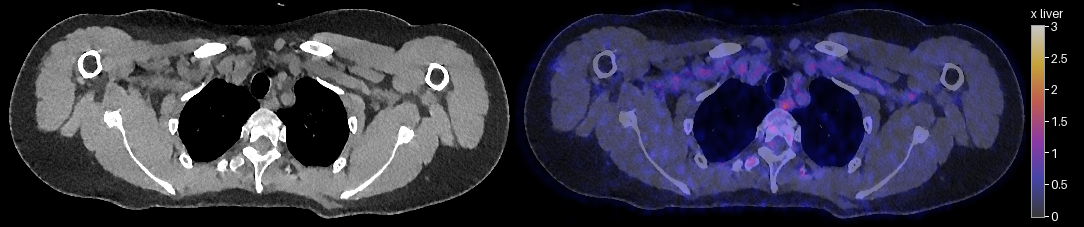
[18F]FDG PET/CT, axial slice; left: CT; right: fused PET/CT.
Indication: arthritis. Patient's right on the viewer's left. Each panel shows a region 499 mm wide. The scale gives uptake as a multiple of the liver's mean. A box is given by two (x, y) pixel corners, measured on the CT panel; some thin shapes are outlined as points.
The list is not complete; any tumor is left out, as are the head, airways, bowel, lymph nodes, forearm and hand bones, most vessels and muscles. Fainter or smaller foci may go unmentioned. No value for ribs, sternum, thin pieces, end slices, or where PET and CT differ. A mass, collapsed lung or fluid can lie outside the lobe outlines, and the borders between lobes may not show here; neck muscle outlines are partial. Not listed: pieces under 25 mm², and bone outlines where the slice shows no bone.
Chest.
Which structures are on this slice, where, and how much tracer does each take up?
| Structure | Location | Uptake |
|---|---|---|
| upper lobe of the left lung | (278, 76)-(349, 167) | about 0.2 x liver |
| upper lobe of the right lung | (177, 78)-(259, 163) | about 0.2 x liver |
| left paraspinal muscles | (263, 163)-(290, 188) | about 0.4 x liver |
| right paraspinal muscles | (227, 163)-(253, 187) | about 0.3 x liver |
| left clavicle | (295, 41)-(331, 55) | about 0.3 x liver |
| right clavicle | (195, 42)-(228, 57) | about 0.3 x liver |
| left humerus | (426, 62)-(449, 89) | about 0.1 x liver |
| right humerus | (77, 50)-(101, 77) | about 0.2 x liver |
| left scapula | outline (403, 127) (412, 131) (411, 141) (397, 148) (388, 166) (365, 189) (344, 198) (344, 193) (365, 184) (386, 166) (397, 146) (398, 136) | - |
| right scapula | outline (112, 111) (118, 111) (121, 116) (125, 140) (134, 158) (158, 181) (170, 185) (173, 192) (166, 192) (152, 181) (132, 160) (122, 134) (106, 126) (105, 116) | about 0.3 x liver |
| vertebrae (parts of three levels) | (249, 110)-(279, 124) and (251, 125)-(279, 144) and outline (244, 148) (254, 151) (258, 159) (267, 156) (271, 151) (279, 154) (276, 160) (263, 170) (260, 176) (260, 192) (257, 192) (255, 184) (254, 164) (243, 155) and (229, 156)-(245, 170) and (281, 165)-(291, 175) | about 0.8 x liver |
| right ribs | (182, 83)-(204, 101) and (168, 119)-(176, 133) and (241, 126)-(248, 135) and (179, 154)-(190, 167) and (211, 158)-(228, 171) | - |
| left ribs | (316, 77)-(343, 93) and (348, 116)-(356, 131) and (279, 128)-(285, 140) and (334, 159)-(346, 172) | - |